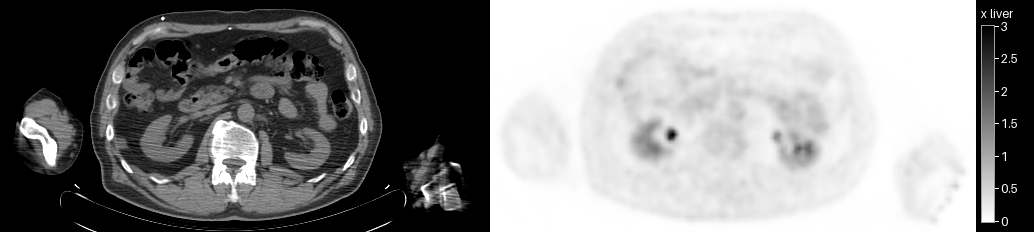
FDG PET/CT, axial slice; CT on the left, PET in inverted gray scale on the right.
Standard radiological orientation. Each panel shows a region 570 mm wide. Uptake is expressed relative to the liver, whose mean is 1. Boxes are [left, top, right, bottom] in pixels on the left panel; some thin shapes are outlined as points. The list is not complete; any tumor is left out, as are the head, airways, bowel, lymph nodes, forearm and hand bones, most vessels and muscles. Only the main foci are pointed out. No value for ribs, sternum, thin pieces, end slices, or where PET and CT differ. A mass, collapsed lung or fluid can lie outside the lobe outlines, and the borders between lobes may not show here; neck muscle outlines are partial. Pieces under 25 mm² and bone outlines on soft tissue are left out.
The slice passes through the abdomen.
| Structure | Location | Uptake |
|---|---|---|
| left kidney | [285, 128, 330, 169] | mean uptake 1.1 times the liver's |
| right kidney | [140, 115, 193, 161] | mean uptake 1.1 times the liver's |
| pancreas | [199, 87, 229, 103] | mean uptake 0.6 times the liver's |
| aorta | [237, 103, 254, 121] | mean uptake 0.6 times the liver's |
| inferior vena cava | [205, 106, 220, 114] | - |
| left deep back muscles | [242, 176, 307, 210] | mean uptake 0.3 times the liver's |
| right deep back muscles | [158, 177, 226, 210] | mean uptake 0.3 times the liver's |
| left psoas | [260, 134, 270, 163] | - |
| right psoas | [197, 137, 206, 162] | - |
| left humerus | [422, 183, 444, 200] | - |
| right humerus | [20, 117, 56, 164] | mean uptake 0.2 times the liver's |
| vertebrae (parts of two levels) | [212, 123, 257, 184] and [219, 172, 229, 182] and [236, 172, 246, 182] and [231, 189, 236, 199] | mean uptake 0.6 times the liver's |
| right ribs | [107, 95, 116, 108] and [107, 125, 112, 139] and [121, 160, 131, 172] and [151, 177, 167, 183] | - |
| left ribs | [348, 68, 355, 79] and [352, 91, 360, 102] and [361, 119, 366, 133] and [344, 156, 353, 169] and [309, 174, 324, 182] | - |
Increased uptake in or close to the right kidney lies at [178, 131, 185, 138]; peak above 3 times the liver's mean, the top of the scale.